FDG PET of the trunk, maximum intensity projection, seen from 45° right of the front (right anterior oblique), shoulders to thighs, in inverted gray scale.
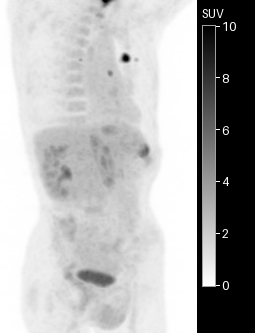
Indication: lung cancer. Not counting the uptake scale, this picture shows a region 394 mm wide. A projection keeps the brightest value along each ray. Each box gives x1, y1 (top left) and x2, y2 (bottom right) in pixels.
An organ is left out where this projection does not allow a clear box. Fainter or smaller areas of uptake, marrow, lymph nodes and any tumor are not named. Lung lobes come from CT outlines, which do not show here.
Visible uptake, head to foot:
Left kidney: x1=86 y1=137 x2=121 y2=194; peak SUV 4.7 in this picture
Right kidney: x1=37 y1=142 x2=72 y2=206; peak SUV 6.2 in this picture
Urinary bladder: x1=74 y1=268 x2=119 y2=290; peak SUV 6.6 in this picture
Focal uptake in the lower neck or upper chest, near the midline, at x1=99 y1=0 x2=116 y2=8: peak above SUV 10, the top of the scale. A focus of increased uptake lies in the left lung field, in or next to the left upper lobe, at x1=119 y1=53 x2=130 y2=63; peak above SUV 10, the top of the scale. There is a focus of increased uptake in the chest, near the midline (peak SUV 3.8 in this picture), at x1=95 y1=11 x2=104 y2=18.
Further areas of uptake project over the abdomen or pelvis at x1=138 y1=145 x2=150 y2=154; peak SUV 6.2 in this picture.